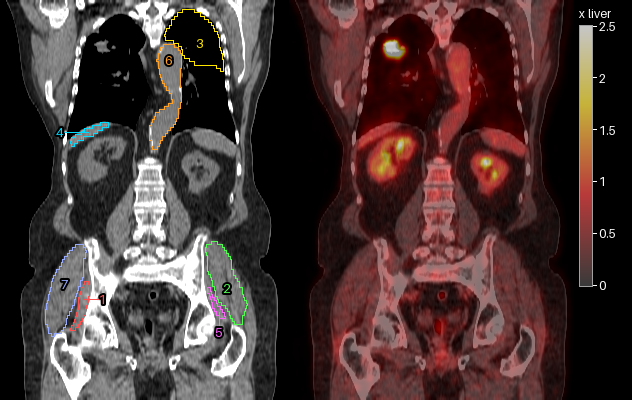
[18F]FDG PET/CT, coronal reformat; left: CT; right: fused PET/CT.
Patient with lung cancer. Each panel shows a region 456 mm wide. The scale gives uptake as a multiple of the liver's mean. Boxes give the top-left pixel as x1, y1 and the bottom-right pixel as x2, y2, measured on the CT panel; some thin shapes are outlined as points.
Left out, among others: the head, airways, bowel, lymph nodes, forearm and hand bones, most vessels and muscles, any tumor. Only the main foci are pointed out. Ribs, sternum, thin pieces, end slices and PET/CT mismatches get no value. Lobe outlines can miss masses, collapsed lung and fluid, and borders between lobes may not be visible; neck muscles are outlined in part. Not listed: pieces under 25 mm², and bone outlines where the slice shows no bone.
The plane lies in the back part of the trunk.
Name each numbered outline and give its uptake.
1: right gluteus minimus, about 0.4 x liver
2: left gluteus medius, about 0.3 x liver
3: upper lobe of the left lung, about 0.2 x liver
4: liver, here 0.8 times the whole liver's mean
5: left gluteus minimus
6: aorta, about 0.8 x liver
7: right gluteus medius, about 0.4 x liver
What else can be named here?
Left kidney: x1=182 y1=150 x2=218 y2=193; about 1.0 x liver
Right kidney: x1=78 y1=137 x2=125 y2=180; about 1.2 x liver
Lower lobe of the left lung: x1=173 y1=59 x2=234 y2=140; about 0.3 x liver
Lower lobe of the right lung: x1=67 y1=37 x2=148 y2=136; about 0.3 x liver
Upper lobe of the right lung: x1=92 y1=16 x2=144 y2=61; about 0.2 x liver
Spleen: x1=191 y1=128 x2=235 y2=155; about 0.8 x liver
Right paraspinal muscles: x1=133 y1=0 x2=139 y2=2
Left gluteus maximus: x1=245 y1=306 x2=252 y2=333
Left psoas muscle: x1=165 y1=184 x2=188 y2=240; about 0.2 x liver
Right psoas muscle: x1=108 y1=187 x2=131 y2=249; about 0.2 x liver
Right iliopsoas muscle: x1=101 y1=250 x2=109 y2=271
Left iliac bone and acetabulum: x1=184 y1=234 x2=214 y2=346; about 0.2 x liver
Left ischiopubic ramus and ischium: x1=169 y1=356 x2=179 y2=371
Right iliac bone and acetabulum: x1=84 y1=237 x2=117 y2=346; about 0.4 x liver
Right ischiopubic ramus: x1=126 y1=356 x2=136 y2=368
Sacrum: x1=125 y1=256 x2=187 y2=290 and x1=114 y1=275 x2=117 y2=286; about 0.5 x liver
Right clavicle: x1=89 y1=0 x2=93 y2=2
Left femur: x1=212 y1=325 x2=245 y2=377 and x1=202 y1=319 x2=214 y2=336; about 0.2 x liver
Right femur: x1=51 y1=322 x2=105 y2=399; about 0.2 x liver
Right humerus: x1=40 y1=0 x2=67 y2=15; about 0.1 x liver
Left scapula: outline 227,0 242,0 241,24 244,37 244,71 242,80 238,80 244,68 240,25 236,12
Right scapula: x1=49 y1=9 x2=68 y2=27 and x1=45 y1=81 x2=53 y2=105 and x1=75 y1=0 x2=84 y2=8; about 0.4 x liver
Vertebrae (parts of 9 levels): x1=125 y1=0 x2=132 y2=5 and x1=135 y1=3 x2=148 y2=11 and x1=155 y1=3 x2=168 y2=8 and x1=138 y1=9 x2=165 y2=30 and x1=147 y1=31 x2=161 y2=43 and x1=145 y1=159 x2=154 y2=161 and x1=135 y1=166 x2=163 y2=183 and x1=134 y1=187 x2=165 y2=205 and x1=135 y1=209 x2=164 y2=227 and x1=133 y1=228 x2=146 y2=240 and x1=152 y1=228 x2=165 y2=240 and x1=124 y1=247 x2=140 y2=258 and x1=156 y1=247 x2=173 y2=258 and x1=138 y1=253 x2=156 y2=261; about 0.6 x liver
Right ribs: x1=130 y1=12 x2=137 y2=18 and x1=93 y1=19 x2=103 y2=27 and x1=81 y1=37 x2=84 y2=43 and x1=76 y1=47 x2=80 y2=55 and x1=75 y1=59 x2=79 y2=68 and x1=73 y1=69 x2=77 y2=77 and x1=73 y1=84 x2=77 y2=96 and x1=68 y1=103 x2=72 y2=115 and x1=63 y1=131 x2=66 y2=143 and x1=62 y1=162 x2=64 y2=174 and x1=68 y1=194 x2=71 y2=202
Left ribs: x1=198 y1=6 x2=208 y2=15 and x1=165 y1=9 x2=173 y2=18 and x1=216 y1=22 x2=221 y2=30 and x1=221 y1=34 x2=225 y2=43 and x1=223 y1=50 x2=228 y2=58 and x1=225 y1=66 x2=229 y2=74 and x1=225 y1=81 x2=228 y2=90 and x1=229 y1=100 x2=232 y2=111 and x1=235 y1=131 x2=238 y2=143 and x1=237 y1=166 x2=240 y2=174 and x1=230 y1=194 x2=233 y2=202
On PET there is increased uptake at x1=193 y1=159 x2=200 y2=165, in or next to the left kidney (peak above the display maximum of 2.5 x liver). On PET there is increased uptake at x1=108 y1=141 x2=113 y2=149, in or next to the right kidney (peak above the display maximum of 2.5 x liver).
Focal uptake in the right lung field, at x1=94 y1=41 x2=115 y2=58: peak above the display maximum of 2.5 x liver.